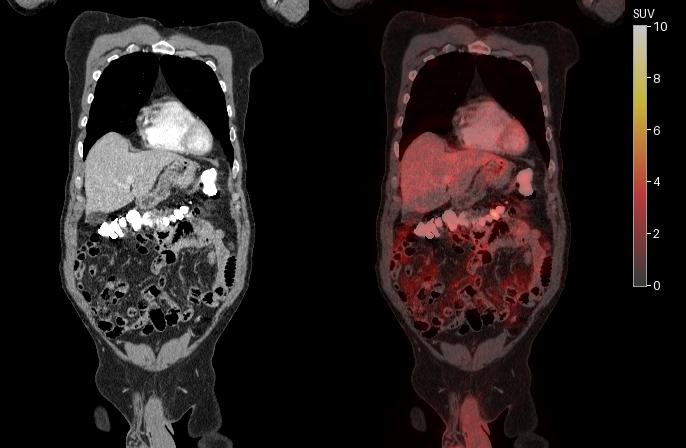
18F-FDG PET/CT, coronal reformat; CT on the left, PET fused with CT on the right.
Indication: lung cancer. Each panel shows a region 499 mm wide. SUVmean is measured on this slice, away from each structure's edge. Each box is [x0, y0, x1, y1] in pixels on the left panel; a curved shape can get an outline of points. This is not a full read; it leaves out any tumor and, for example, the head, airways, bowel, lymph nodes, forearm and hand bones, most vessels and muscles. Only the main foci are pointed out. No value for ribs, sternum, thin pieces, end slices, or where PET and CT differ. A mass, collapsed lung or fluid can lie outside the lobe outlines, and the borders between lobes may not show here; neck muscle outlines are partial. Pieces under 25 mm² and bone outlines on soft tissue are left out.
The plane lies in the front part of the trunk.
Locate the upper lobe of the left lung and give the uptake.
At [160, 55, 232, 165]; mean SUV 0.3.
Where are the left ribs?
At [206, 61, 215, 69] and [219, 80, 225, 90] and [227, 106, 231, 115] and [230, 128, 234, 139] and [232, 160, 238, 167].
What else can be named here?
Right ventricle: [145, 99, 195, 152]; mean SUV 1.8
Portal or splenic vein: [127, 177, 132, 182]
Sternum: [152, 41, 173, 53]
Middle lobe of the right lung: [85, 103, 140, 140]; mean SUV 0.4
Left ventricle: [191, 128, 208, 150]; mean SUV 2.5
Stomach with its contents: outline 181,158 189,159 196,164 191,182 185,185 169,184 168,195 154,206 143,209 136,205 136,198 151,192 157,185 159,176 165,168 173,161; mean SUV 1.7
Gallbladder: [86, 211, 106, 224]; mean SUV 1.1
Right ribs: [108, 55, 117, 60] and [93, 70, 99, 78] and [87, 93, 92, 102] and [82, 117, 86, 124] and [79, 141, 81, 155]
Upper lobe of the right lung: [92, 52, 157, 103]; mean SUV 0.3
Heart muscle: [181, 119, 213, 154]; mean SUV 2.1
Lower lobe of the right lung: [83, 140, 95, 158]
Liver: [84, 132, 182, 214]; mean SUV 2.1
Right atrium: [135, 106, 145, 134]
Further areas of uptake in the abdomen or pelvis: [175, 211, 180, 216]; SUV up to 5.3 here.